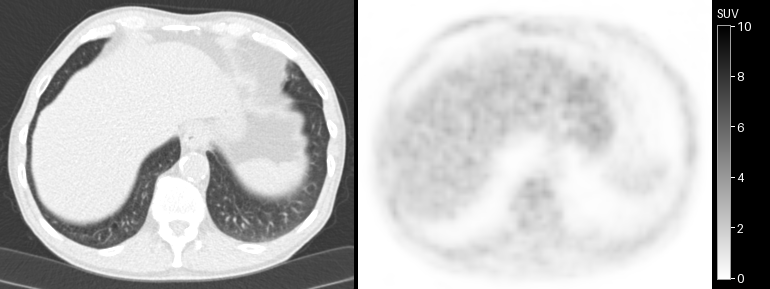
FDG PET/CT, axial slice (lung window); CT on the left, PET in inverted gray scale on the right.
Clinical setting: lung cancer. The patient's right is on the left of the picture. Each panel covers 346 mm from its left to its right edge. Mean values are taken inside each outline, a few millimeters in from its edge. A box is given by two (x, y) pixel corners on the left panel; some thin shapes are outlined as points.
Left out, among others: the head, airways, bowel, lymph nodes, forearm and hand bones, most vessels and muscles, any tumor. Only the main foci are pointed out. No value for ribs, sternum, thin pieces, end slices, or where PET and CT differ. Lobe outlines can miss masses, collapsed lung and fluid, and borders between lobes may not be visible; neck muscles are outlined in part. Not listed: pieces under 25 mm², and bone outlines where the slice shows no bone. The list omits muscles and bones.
Lower chest and upper abdomen.
Liver, (32, 42)-(223, 220), SUVmean 1.8. Left lower lobe (206, 101)-(329, 241): SUVmean 0.3. The right lower lobe is at outline (58, 70) (72, 73) (55, 97) (38, 111) (29, 158) (38, 200) (53, 215) (72, 224) (92, 224) (114, 215) (129, 198) (144, 159) (170, 139) (177, 138) (180, 144) (177, 160) (155, 179) (145, 221) (134, 235) (112, 246) (98, 249) (85, 246) (61, 234) (41, 214) (25, 177) (29, 125) (41, 94), SUVmean 0.3. Right middle lobe at (59, 38)-(106, 72). Left upper lobe (283, 62)-(322, 101): SUVmean 0.2. Spleen: (235, 159)-(302, 192). Stomach (210, 76)-(245, 141): SUVmean 2.5. The aorta is at (179, 153)-(208, 180), SUVmean 0.8. Inferior vena cava: (147, 130)-(168, 146).